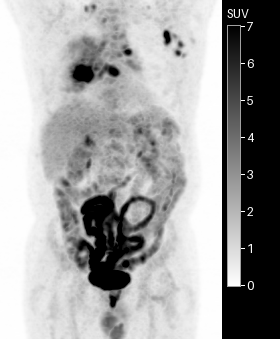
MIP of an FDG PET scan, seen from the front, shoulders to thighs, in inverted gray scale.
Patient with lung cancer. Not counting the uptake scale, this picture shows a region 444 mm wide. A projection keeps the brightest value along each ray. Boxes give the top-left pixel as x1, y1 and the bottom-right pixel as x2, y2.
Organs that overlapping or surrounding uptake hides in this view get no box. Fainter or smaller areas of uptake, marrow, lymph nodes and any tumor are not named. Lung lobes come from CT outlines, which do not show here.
[{"structure": "liver", "location": "x1=40 y1=97 x2=137 y2=185", "uptake": "projected value about SUV 2.4"}, {"structure": "left kidney", "location": "x1=129 y1=121 x2=163 y2=176", "uptake": "peak SUV 5.8 in this picture"}, {"structure": "right kidney", "location": "x1=63 y1=127 x2=100 y2=185", "uptake": "peak SUV 6.4 in this picture"}, {"structure": "urinary bladder", "location": "x1=86 y1=251 x2=143 y2=293", "uptake": "peak above SUV 7, the top of the scale"}]
An area of increased uptake lies in the right lung field, in or next to the right lower lobe, covering x1=65 y1=36 x2=121 y2=93; peak above SUV 7, the top of the scale. There is a focus of increased uptake in the chest, left of the midline (peak above SUV 7, the top of the scale), at x1=161 y1=29 x2=172 y2=47. There is a focus of increased uptake in the chest, left of the midline (peak above SUV 7, the top of the scale), at x1=121 y1=43 x2=132 y2=57. There is a focus of increased uptake in the chest, left of the midline (peak SUV 6.4 in this picture), at x1=173 y1=49 x2=181 y2=57. Focal uptake in the chest, left of the midline, at x1=176 y1=40 x2=183 y2=49: peak SUV 5.5 in this picture. There is a focus of increased uptake in the lower neck, right of the midline (peak SUV 4.8 in this picture), at x1=90 y1=4 x2=96 y2=12.
Further areas of uptake project over the abdomen or pelvis at x1=67 y1=188 x2=155 y2=269, x1=108 y1=290 x2=121 y2=309, x1=61 y1=179 x2=69 y2=186, x1=61 y1=214 x2=70 y2=221, x1=57 y1=190 x2=64 y2=196 and x1=62 y1=222 x2=68 y2=228; highest among them: peak above SUV 7, the top of the scale.